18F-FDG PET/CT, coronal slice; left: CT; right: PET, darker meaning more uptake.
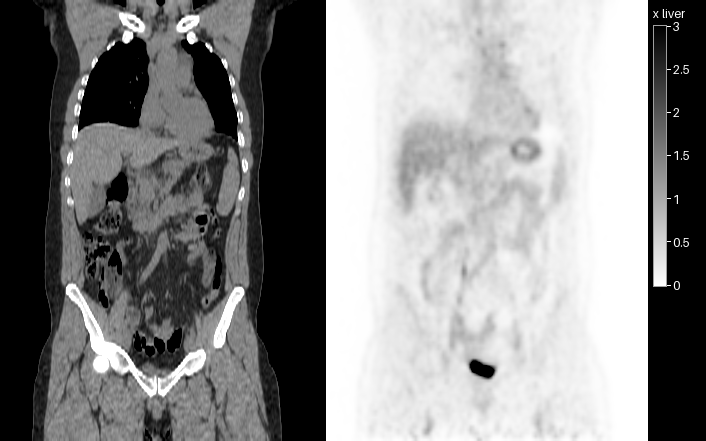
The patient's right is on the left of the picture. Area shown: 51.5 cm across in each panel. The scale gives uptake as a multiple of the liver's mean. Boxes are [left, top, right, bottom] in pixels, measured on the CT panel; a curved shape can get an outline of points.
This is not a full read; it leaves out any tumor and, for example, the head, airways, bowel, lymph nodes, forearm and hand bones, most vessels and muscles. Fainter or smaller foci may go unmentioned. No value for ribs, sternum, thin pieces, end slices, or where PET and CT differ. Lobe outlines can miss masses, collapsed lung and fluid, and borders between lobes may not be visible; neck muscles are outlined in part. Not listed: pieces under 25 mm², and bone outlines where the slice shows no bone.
The plane lies in the middle of the trunk.
On this slice:
- Bladder: [143, 363, 168, 374]; peak above the display maximum of 3 x liver
- Gallbladder: [88, 185, 104, 215]; about 0.4 x liver
- Liver: [71, 122, 183, 224]; mean uptake on this slice 1.0 times the whole liver's mean
- Lower lobe of the left lung: [217, 125, 236, 137]
- Lower lobe of the right lung: [78, 119, 111, 127]
- Middle lobe of the right lung: [80, 91, 145, 124]; about 0.3 x liver
- Upper lobe of the left lung: [181, 41, 237, 127]; about 0.2 x liver
- Upper lobe of the right lung: [85, 38, 148, 93]; about 0.3 x liver
- Pancreas: outline 168,160 183,160 188,165 184,166 179,177 167,190 161,190 160,187 154,187 153,190 150,187 148,188 148,193 151,197 149,203 150,215 147,215 142,221 133,221 130,218 130,210 132,209 135,194 140,190 140,185 146,185 147,178 150,178 154,185 160,185 163,188 165,181 168,180 168,175 163,171 163,166; about 0.6 x liver
- Spleen: [217, 147, 239, 215]; about 0.6 x liver
- Stomach with its contents: [179, 141, 213, 162]; about 1.0 x liver
- Left lobe of the thyroid: [163, 0, 172, 15]
- Right lobe of the thyroid: [147, 0, 158, 15]
- Heart muscle: outline 184,97 196,97 197,100 203,100 205,105 208,106 213,119 213,127 207,137 202,137 201,140 186,140 185,137 175,137 175,134 168,130 168,116 172,127 182,131 183,134 200,134 207,127 208,122 204,109 197,102 185,102
- Right atrium: [140, 91, 165, 127]; about 0.6 x liver
- Left ventricle: [168, 100, 207, 133]; about 0.6 x liver
- Aorta: [157, 47, 177, 102] and [157, 231, 167, 252]; about 0.8 x liver
- Left external iliac artery: [187, 325, 194, 337]
- Right common iliac artery: outline 156,250 159,250 160,253 158,262 145,280 142,281 142,284 140,284 141,275 151,262 152,256
- Right iliac artery: [123, 322, 126, 331]
- Left external iliac or femoral vein: [184, 335, 194, 352]
- Right external iliac or femoral vein: [122, 332, 130, 349]
- IVC: [143, 128, 150, 133]
- Portal or splenic vein: [138, 178, 146, 184] and [149, 188, 153, 196] and [122, 153, 128, 155]
- Pulmonary artery: [175, 66, 189, 87]; about 0.8 x liver
- Left gluteus medius: [238, 310, 247, 340]
- Right gluteus medius: [58, 310, 71, 346]; about 0.3 x liver
- Left gluteus minimus: [228, 310, 242, 349]; about 0.2 x liver
- Right gluteus minimus: [71, 300, 85, 346]; about 0.3 x liver
- Left iliopsoas muscle: [194, 300, 230, 399]; about 0.2 x liver
- Right iliopsoas muscle: [86, 297, 124, 343] and [83, 375, 99, 399]; about 0.3 x liver
- Left pelvic bone: outline 197,350 203,350 205,353 201,368 198,368 197,371 192,371 191,374 181,374 164,396 160,396 158,393 158,378 165,378 171,372 175,372 178,366 189,356 189,353 196,353; about 0.4 x liver
- Left iliac bone: outline 234,288 242,288 243,293 232,310 223,343 221,346 215,346 214,335; about 0.4 x liver
- Right iliac bone, acetabulum and pubis: outline 67,285 75,285 82,299 85,300 86,306 98,325 104,343 115,344 116,347 120,347 138,372 142,372 146,378 155,378 155,393 149,396 131,371 115,371 111,363 102,356 102,353 93,349 82,310 78,303 74,299 70,299 69,294 66,293; about 0.5 x liver
- Left clavicle: [177, 16, 198, 33]; about 0.4 x liver
- Right clavicle: [120, 13, 144, 33]; about 0.4 x liver
- Right femur: [93, 357, 109, 371]
- Right ribs: [122, 31, 129, 43] and [108, 41, 113, 49] and [92, 59, 96, 68] and [82, 75, 87, 83] and [78, 91, 83, 99] and [75, 103, 79, 115] and [72, 125, 77, 140] and [67, 150, 71, 165] and [65, 178, 69, 184] and [67, 197, 72, 202]
- Left ribs: [187, 31, 196, 40] and [206, 44, 211, 52] and [222, 59, 227, 68] and [229, 75, 234, 87] and [232, 94, 237, 102] and [237, 113, 241, 121] and [238, 131, 243, 146] and [242, 160, 247, 171] and [239, 188, 243, 199]